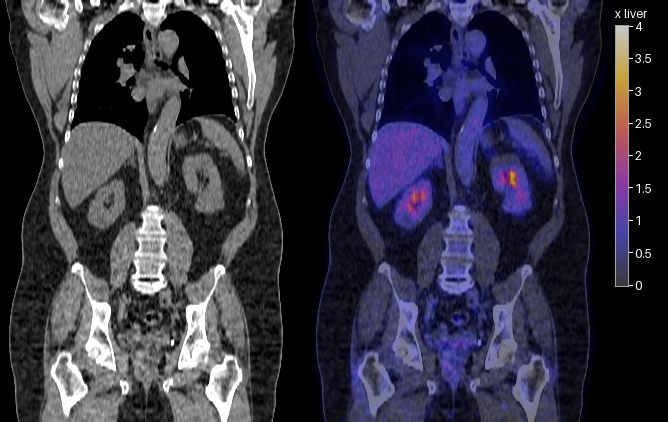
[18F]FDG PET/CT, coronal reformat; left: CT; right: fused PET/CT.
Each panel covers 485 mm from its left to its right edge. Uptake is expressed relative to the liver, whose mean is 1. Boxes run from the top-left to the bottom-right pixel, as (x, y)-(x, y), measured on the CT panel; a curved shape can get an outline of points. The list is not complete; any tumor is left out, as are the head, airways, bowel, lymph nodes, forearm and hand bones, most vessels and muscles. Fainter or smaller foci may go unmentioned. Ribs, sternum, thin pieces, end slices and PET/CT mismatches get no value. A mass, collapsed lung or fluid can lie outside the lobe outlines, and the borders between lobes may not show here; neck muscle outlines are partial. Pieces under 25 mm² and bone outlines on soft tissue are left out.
The plane lies in the back part of the trunk.
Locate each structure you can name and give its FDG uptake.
[{"structure": "left adrenal gland", "location": "(176, 144)-(178, 149)"}, {"structure": "right adrenal gland", "location": "(127, 150)-(134, 165)"}, {"structure": "left kidney", "location": "(183, 153)-(223, 212)", "uptake": "mean uptake 0.9 times the liver's"}, {"structure": "right kidney", "location": "(87, 181)-(125, 227)", "uptake": "mean uptake 1.1 times the liver's"}, {"structure": "liver", "location": "(62, 122)-(133, 208)", "uptake": "mean uptake on this slice 1.0 times the whole liver's mean"}, {"structure": "left lower lobe", "location": "(176, 56)-(235, 124)", "uptake": "mean uptake 0.3 times the liver's"}, {"structure": "right lower lobe", "location": "(72, 88)-(146, 140)", "uptake": "mean uptake 0.3 times the liver's"}, {"structure": "right middle lobe", "location": "(78, 78)-(123, 99)", "uptake": "mean uptake 0.2 times the liver's"}, {"structure": "left upper lobe", "location": "(160, 13)-(223, 65)", "uptake": "mean uptake 0.2 times the liver's"}, {"structure": "right upper lobe", "location": "(80, 13)-(142, 83)", "uptake": "mean uptake 0.2 times the liver's"}, {"structure": "spleen", "location": "outline (199, 116) (202, 116) (203, 119) (213, 119) (214, 122) (219, 122) (231, 134) (232, 140) (238, 144) (238, 149) (243, 159) (243, 168) (237, 168) (234, 165) (231, 153) (227, 149) (220, 149) (219, 146) (215, 146) (212, 140) (204, 137) (201, 122) (197, 121)", "uptake": "mean uptake 0.6 times the liver's"}, {"structure": "left atrium", "location": "(138, 81)-(161, 96)"}, {"structure": "aorta", "location": "(147, 94)-(180, 187) and (157, 31)-(178, 55)", "uptake": "mean uptake 0.8 times the liver's"}, {"structure": "left iliac vein", "location": "(161, 291)-(170, 305)"}, {"structure": "pulmonary artery", "location": "(121, 69)-(134, 80) and (180, 59)-(186, 71)"}, {"structure": "left gluteus medius", "location": "(215, 275)-(243, 352)", "uptake": "mean uptake 0.2 times the liver's"}, {"structure": "right gluteus medius", "location": "(49, 272)-(81, 355)", "uptake": "mean uptake 0.3 times the liver's"}, {"structure": "left gluteus minimus", "location": "(205, 306)-(221, 352)", "uptake": "mean uptake 0.2 times the liver's"}, {"structure": "right gluteus minimus", "location": "(72, 303)-(90, 349)", "uptake": "mean uptake 0.3 times the liver's"}, {"structure": "left psoas", "location": "(167, 216)-(190, 283)", "uptake": "mean uptake 0.2 times the liver's"}, {"structure": "left iliopsoas", "location": "(187, 278)-(211, 302)", "uptake": "mean uptake 0.2 times the liver's"}, {"structure": "right psoas", "location": "(111, 225)-(134, 287)", "uptake": "mean uptake 0.2 times the liver's"}, {"structure": "right iliopsoas", "location": "(85, 272)-(110, 302)", "uptake": "mean uptake 0.3 times the liver's"}, {"structure": "left ilium and acetabulum", "location": "outline (217, 266) (223, 266) (224, 274) (217, 281) (215, 290) (205, 306) (204, 313) (205, 337) (209, 344) (208, 349) (199, 349) (195, 353) (196, 365) (192, 365) (191, 368) (179, 368) (179, 356) (188, 330) (187, 306) (196, 306) (197, 303) (200, 303) (201, 300) (208, 296) (213, 287) (214, 269)", "uptake": "mean uptake 0.4 times the liver's"}, {"structure": "left inferior pubic (ischiopubic) ramus and ischium", "location": "(162, 378)-(172, 393)"}, {"structure": "right ilium and acetabulum", "location": "outline (75, 263) (82, 266) (88, 290) (94, 299) (110, 306) (107, 337) (114, 356) (114, 371) (112, 368) (108, 368) (107, 365) (100, 365) (99, 362) (96, 362) (92, 353) (86, 349) (93, 313) (83, 281) (78, 274) (72, 271) (72, 266)", "uptake": "mean uptake 0.5 times the liver's"}, {"structure": "right inferior pubic (ischiopubic) ramus", "location": "(120, 381)-(128, 393)"}, {"structure": "sacrum", "location": "(134, 281)-(164, 293)", "uptake": "mean uptake 0.6 times the liver's"}, {"structure": "left clavicle", "location": "(210, 0)-(218, 2)"}, {"structure": "right clavicle", "location": "(91, 0)-(99, 5)"}, {"structure": "left femur", "location": "(206, 356)-(241, 421) and (192, 347)-(208, 365)", "uptake": "mean uptake 0.2 times the liver's"}, {"structure": "right femur", "location": "(51, 353)-(86, 415) and (87, 347)-(98, 358)", "uptake": "mean uptake 0.3 times the liver's"}, {"structure": "left humerus", "location": "(240, 0)-(260, 18)", "uptake": "mean uptake 0.1 times the liver's"}, {"structure": "right humerus", "location": "(40, 0)-(68, 24)", "uptake": "mean uptake 0.2 times the liver's"}, {"structure": "left scapula", "location": "outline (222, 0) (239, 3) (243, 15) (247, 19) (252, 19) (251, 58) (254, 72) (254, 90) (251, 105) (247, 105) (249, 90) (247, 59) (236, 22) (231, 15) (226, 15) (225, 12) (222, 12)", "uptake": "mean uptake 0.4 times the liver's"}, {"structure": "right scapula", "location": "(54, 16)-(67, 30) and (75, 0)-(82, 12)"}, {"structure": "vertebrae (parts of six levels)", "location": "(143, 0)-(170, 18) and (148, 19)-(159, 24) and (149, 206)-(156, 208) and (139, 213)-(164, 233) and (135, 238)-(165, 258) and (132, 259)-(164, 280)", "uptake": "mean uptake 0.6 times the liver's"}, {"structure": "right ribs", "location": "(119, 3)-(133, 12) and (94, 25)-(102, 33) and (85, 41)-(89, 49) and (79, 56)-(83, 62) and (75, 69)-(79, 74) and (72, 81)-(77, 90) and (71, 94)-(76, 102) and (69, 113)-(73, 121) and (65, 131)-(69, 143) and (59, 159)-(62, 168) and (56, 197)-(58, 202)"}, {"structure": "left ribs", "location": "(176, 0)-(184, 5) and (203, 16)-(210, 24) and (216, 31)-(221, 40) and (222, 47)-(227, 52) and (226, 59)-(231, 68) and (228, 75)-(233, 80) and (232, 88)-(237, 96) and (235, 106)-(238, 118) and (239, 128)-(243, 140) and (247, 156)-(251, 165) and (247, 200)-(249, 205)"}]
On PET there is increased uptake at (202, 169)-(209, 187), in or next to the left kidney (peak uptake 3.9 times the liver's mean). Increased uptake in or close to the right kidney lies at (101, 206)-(104, 208), (105, 194)-(110, 202) and (112, 194)-(117, 199); highest among them: peak uptake 2.8 times the liver's mean.